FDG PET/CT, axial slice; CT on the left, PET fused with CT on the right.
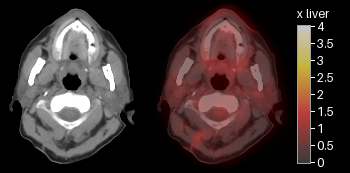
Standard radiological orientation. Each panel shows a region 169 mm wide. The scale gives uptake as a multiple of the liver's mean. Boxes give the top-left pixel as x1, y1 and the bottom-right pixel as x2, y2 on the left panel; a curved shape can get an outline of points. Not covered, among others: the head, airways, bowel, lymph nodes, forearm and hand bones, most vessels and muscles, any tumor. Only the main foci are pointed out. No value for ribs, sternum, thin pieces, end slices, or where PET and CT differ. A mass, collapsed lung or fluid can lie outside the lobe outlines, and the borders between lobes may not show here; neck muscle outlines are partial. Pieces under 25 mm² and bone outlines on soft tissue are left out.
Level of the upper cervical spine.
[{"structure": "cervical vertebrae (parts of two levels)", "location": "x1=50 y1=95 x2=64 y2=110 and x1=77 y1=96 x2=89 y2=111 and x1=63 y1=96 x2=77 y2=106 and x1=37 y1=101 x2=43 y2=106 and x1=60 y1=121 x2=65 y2=124 and x1=73 y1=121 x2=80 y2=125"}]